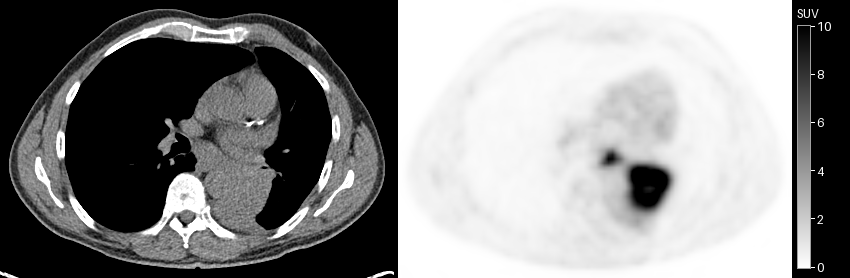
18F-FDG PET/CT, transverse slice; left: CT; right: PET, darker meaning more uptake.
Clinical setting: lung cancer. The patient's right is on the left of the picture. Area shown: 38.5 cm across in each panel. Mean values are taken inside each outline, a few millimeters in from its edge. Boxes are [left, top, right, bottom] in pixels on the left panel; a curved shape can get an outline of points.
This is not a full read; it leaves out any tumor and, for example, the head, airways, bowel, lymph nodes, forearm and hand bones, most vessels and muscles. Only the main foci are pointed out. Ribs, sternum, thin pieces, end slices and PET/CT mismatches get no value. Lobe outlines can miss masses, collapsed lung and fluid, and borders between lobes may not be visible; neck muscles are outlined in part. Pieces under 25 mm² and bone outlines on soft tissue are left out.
Thoracic level.
| Structure | Location | Uptake |
|---|---|---|
| lower lobe of the left lung | [257, 197, 297, 228] | - |
| lower lobe of the right lung | [65, 123, 193, 231] | mean SUV 0.4 |
| middle lobe of the right lung | [76, 66, 197, 139] | mean SUV 0.3 |
| upper lobe of the left lung | [256, 48, 331, 208] | mean SUV 0.4 |
| upper lobe of the right lung | [89, 38, 252, 96] and outline 78,94 80,94 81,110 89,119 97,122 81,122 67,128 70,108 | mean SUV 0.3 |
| left atrium | [219, 129, 249, 151] | - |
| right atrium | [198, 86, 211, 105] | - |
| aorta | [210, 88, 241, 119] and [206, 171, 235, 198] | mean SUV 1.9 |
| right ventricular outflow tract where it becomes the main pulmonary artery | [241, 72, 275, 116] | mean SUV 1.7 |
| left paraspinal muscles | [190, 232, 232, 255] | mean SUV 0.9 |
| right paraspinal muscles | [150, 229, 181, 253] | mean SUV 0.8 |
| left scapula | [315, 171, 353, 215] | - |
| right scapula | outline 37,158 39,158 49,180 52,193 62,206 55,202 47,186 38,178 35,171 | - |
| sternum | [191, 26, 233, 42] | - |
| vertebrae (parts of two levels) | [167, 174, 204, 213] and [170, 219, 179, 226] and [188, 219, 202, 226] and [170, 224, 204, 241] | - |
| right ribs | [104, 29, 149, 56] and [65, 83, 78, 104] and [56, 132, 64, 159] and [72, 199, 94, 228] and [142, 207, 170, 235] | - |
| left ribs | [310, 66, 328, 90] and [332, 117, 338, 141] and [318, 162, 331, 191] and outline 207,207 211,218 220,227 234,234 237,238 222,237 206,224 203,213 and [269, 208, 306, 238] | - |
An area of increased uptake lies in the chest, left of the midline, next to the aorta and the upper lobe of the left lung, covering [200, 149, 275, 225]; peak above the display maximum of SUV 10.